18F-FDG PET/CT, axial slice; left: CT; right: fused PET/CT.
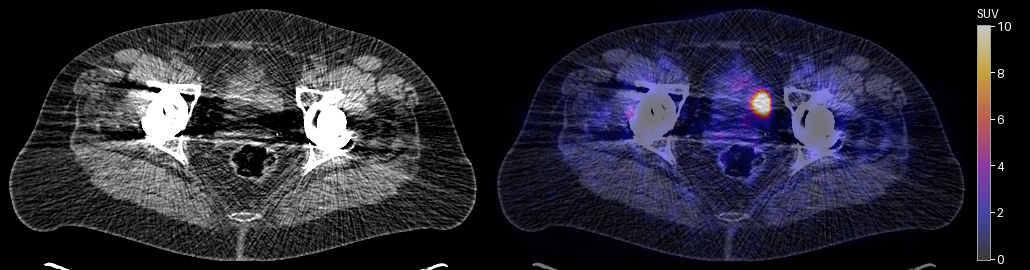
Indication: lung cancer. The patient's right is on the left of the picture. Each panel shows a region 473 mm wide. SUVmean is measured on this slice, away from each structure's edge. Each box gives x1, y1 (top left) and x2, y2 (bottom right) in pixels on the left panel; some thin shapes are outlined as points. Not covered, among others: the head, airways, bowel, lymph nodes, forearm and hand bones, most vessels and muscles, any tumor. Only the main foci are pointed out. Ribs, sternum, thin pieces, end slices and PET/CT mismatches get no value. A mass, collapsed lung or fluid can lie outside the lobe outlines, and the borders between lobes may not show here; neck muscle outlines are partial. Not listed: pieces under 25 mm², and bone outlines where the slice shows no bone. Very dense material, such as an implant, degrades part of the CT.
Pelvis.
| Structure | Location | Uptake |
|---|---|---|
| bladder | x1=225 y1=71 x2=282 y2=110 | peak above the display maximum of SUV 10 |
| left external iliac or femoral artery | x1=315 y1=64 x2=326 y2=73 | - |
| right external iliac or femoral artery | x1=171 y1=59 x2=181 y2=67 | - |
| left external iliac or femoral vein | x1=302 y1=70 x2=316 y2=83 | - |
| right external iliac or femoral vein | x1=182 y1=65 x2=193 y2=78 | - |
| left gluteus maximus | x1=275 y1=162 x2=408 y2=224 | mean SUV 0.8 |
| right gluteus maximus | x1=83 y1=150 x2=216 y2=227 | mean SUV 0.7 |
| right gluteus medius | x1=92 y1=136 x2=105 y2=144 | - |
| left iliopsoas muscle | x1=319 y1=67 x2=364 y2=89 | mean SUV 1.4 |
| right iliopsoas muscle | x1=134 y1=56 x2=178 y2=80 | mean SUV 1.4 |
| left pelvic bone | x1=295 y1=87 x2=347 y2=173 | mean SUV 1.1 |
| right pelvic bone | x1=142 y1=79 x2=201 y2=164 | mean SUV 0.9 |
| coccyx or lowest sacrum | x1=232 y1=213 x2=258 y2=221 | - |
| left femur | x1=314 y1=104 x2=350 y2=139 | mean SUV 0.3 |
| right femur | x1=146 y1=97 x2=175 y2=128 | mean SUV 0.2 |
Increased uptake in or close to the bladder lies at x1=261 y1=89 x2=283 y2=117; peak above the display maximum of SUV 10.